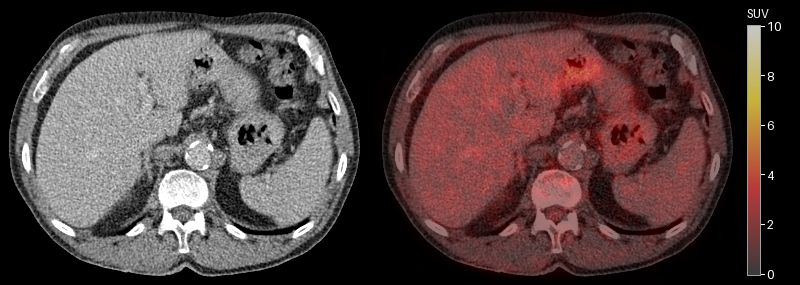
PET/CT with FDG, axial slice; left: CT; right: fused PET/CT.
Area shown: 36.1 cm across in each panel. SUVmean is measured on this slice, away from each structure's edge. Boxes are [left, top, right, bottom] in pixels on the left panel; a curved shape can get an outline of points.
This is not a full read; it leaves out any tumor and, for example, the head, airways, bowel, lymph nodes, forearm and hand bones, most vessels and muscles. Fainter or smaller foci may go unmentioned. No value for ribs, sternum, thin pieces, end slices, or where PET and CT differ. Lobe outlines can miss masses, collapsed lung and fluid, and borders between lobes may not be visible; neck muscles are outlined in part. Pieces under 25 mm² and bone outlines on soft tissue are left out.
The slice passes through the abdomen.
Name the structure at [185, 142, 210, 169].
Aorta, SUVmean 1.4.
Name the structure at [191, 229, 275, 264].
Left deep back muscles, SUVmean 1.1.
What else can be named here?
Portal and splenic vein: [137, 76, 153, 111]
Right deep back muscles: [96, 232, 173, 264]; SUVmean 0.9
Stomach: [188, 42, 283, 172]; SUVmean 2.4; within 1 cm of its outline or inside it: peak SUV 4.3 in this picture
Liver: [36, 30, 209, 226]; SUVmean 2.0
Right ribs: [33, 72, 46, 100] and [22, 142, 29, 169] and [51, 219, 73, 235] and [127, 224, 143, 235]
Right adrenal gland: [139, 150, 152, 180]
Left ribs: [328, 92, 338, 112] and [338, 153, 346, 178] and [294, 221, 313, 235] and [227, 225, 246, 237]
Inferior vena cava: [139, 133, 163, 149]
Spleen: [239, 116, 332, 226]; SUVmean 1.6
Vertebrae (parts of two levels): [159, 170, 207, 234] and [194, 210, 204, 234] and [167, 219, 198, 252]; SUVmean 2.0